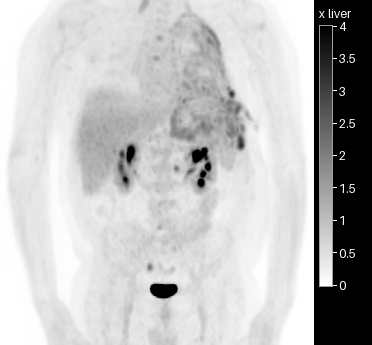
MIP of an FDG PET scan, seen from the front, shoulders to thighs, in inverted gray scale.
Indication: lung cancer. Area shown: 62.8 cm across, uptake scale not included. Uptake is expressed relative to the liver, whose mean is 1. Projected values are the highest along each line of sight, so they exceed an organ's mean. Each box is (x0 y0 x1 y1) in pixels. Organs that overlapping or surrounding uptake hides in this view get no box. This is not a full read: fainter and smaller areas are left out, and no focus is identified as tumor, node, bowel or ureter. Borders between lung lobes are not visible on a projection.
[{"structure": "liver", "location": "(75 88 181 200)", "uptake": "projected value about 1.1 x the liver's mean"}, {"structure": "right kidney", "location": "(109 137 141 198)", "uptake": "peak above 4 times the liver's mean, the top of the scale"}, {"structure": "left kidney", "location": "(179 139 216 198)", "uptake": "peak above 4 times the liver's mean, the top of the scale"}, {"structure": "urinary bladder", "location": "(148 282 178 303)", "uptake": "peak above 4 times the liver's mean, the top of the scale"}]
There is a focus of increased uptake over a left rib (peak uptake 3.2 times the liver's mean), at (227 89 234 98). A focus of increased uptake lies in the lower chest or upper abdomen, left of the midline, at (234 104 240 115); peak uptake 2.4 times the liver's mean. An area of increased uptake lies in the chest, left of the midline, covering (198 24 220 60); peak uptake 2.1 times the liver's mean. There is a focus of increased uptake in the chest, left of the midline (peak uptake 2.1 times the liver's mean), at (225 105 231 113). There is a focus of increased uptake in the chest, left of the midline (peak uptake 1.9 times the liver's mean), at (168 107 178 125). There is a focus of increased uptake in the chest, left of the midline (peak uptake 1.8 times the liver's mean), at (200 84 209 90).
There is also increased uptake at (236 134 244 150) on this projection (peak uptake 3.4 times the liver's mean).